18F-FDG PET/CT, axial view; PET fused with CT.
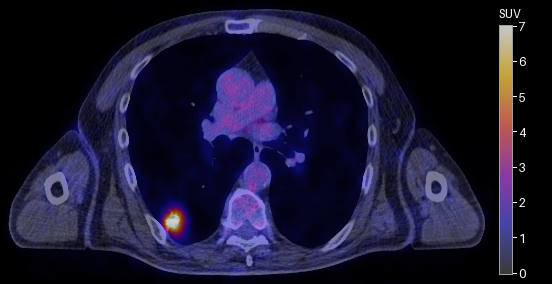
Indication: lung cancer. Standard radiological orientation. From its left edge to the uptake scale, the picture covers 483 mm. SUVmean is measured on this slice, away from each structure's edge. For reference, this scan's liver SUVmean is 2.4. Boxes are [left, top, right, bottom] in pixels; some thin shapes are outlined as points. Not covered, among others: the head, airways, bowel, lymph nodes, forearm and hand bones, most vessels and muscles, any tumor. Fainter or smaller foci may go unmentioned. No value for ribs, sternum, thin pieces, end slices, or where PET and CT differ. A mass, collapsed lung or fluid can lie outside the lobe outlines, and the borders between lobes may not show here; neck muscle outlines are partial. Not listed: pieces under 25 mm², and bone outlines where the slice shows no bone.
Chest.
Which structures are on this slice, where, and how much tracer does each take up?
Left lower lobe [261, 148, 364, 245]: SUVmean 0.4, well below the liver. Right lower lobe [138, 139, 252, 242]: SUVmean 0.5, well below the liver. Left upper lobe [247, 34, 366, 151]: SUVmean 0.4, well below the liver. The right upper lobe is at [127, 34, 249, 181], SUVmean 0.3, well below the liver. Aorta [216, 68, 252, 104] and [244, 160, 270, 190]: SUVmean 2.0, below the liver. Pulmonary artery, outline 261,80 269,80 274,86 274,107 232,134 207,138 205,129 243,105 and [298, 154, 304, 161], SUVmean 2.0, below the liver. Left deep back muscles, [255, 248, 290, 262], SUVmean 0.8. Right deep back muscles [201, 246, 241, 262]: SUVmean 0.8. Left humerus [425, 171, 446, 201]: SUVmean 0.6. Right humerus [45, 172, 68, 204]: SUVmean 0.4. Sternum at [225, 19, 256, 33]. Vertebrae (parts of two levels) [227, 189, 266, 228] and [227, 237, 267, 250] and [247, 256, 252, 264]: SUVmean 1.8. Right ribs at [131, 57, 150, 78] and [121, 95, 129, 111] and [119, 129, 127, 148] and [125, 165, 137, 190] and [147, 215, 167, 245] and [219, 223, 228, 241]. Left ribs at [336, 52, 355, 71] and [362, 86, 372, 107] and [367, 125, 375, 145] and [362, 165, 371, 194] and [321, 222, 352, 250].
There is a focus of increased uptake in the right lung field, in or next to the right lower lobe (peak above SUV 7, the top of the scale), at [162, 209, 184, 234].